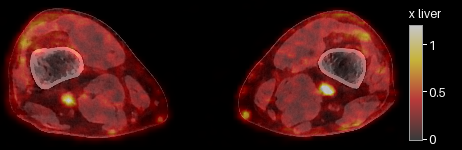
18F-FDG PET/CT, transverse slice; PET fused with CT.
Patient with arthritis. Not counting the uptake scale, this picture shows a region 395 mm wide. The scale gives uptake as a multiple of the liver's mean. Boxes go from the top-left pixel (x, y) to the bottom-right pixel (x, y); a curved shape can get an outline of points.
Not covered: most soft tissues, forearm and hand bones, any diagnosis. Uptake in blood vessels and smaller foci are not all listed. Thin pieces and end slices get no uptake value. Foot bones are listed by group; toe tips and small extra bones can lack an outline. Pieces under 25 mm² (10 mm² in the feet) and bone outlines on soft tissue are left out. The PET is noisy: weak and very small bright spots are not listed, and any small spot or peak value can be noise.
Thighs.
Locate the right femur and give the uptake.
At (29, 46) to (84, 88); about 0.1 x liver.
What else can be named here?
Left femur: (318, 48) to (366, 87); about 0.1 x liver
A focus of increased uptake lies in the left thigh, at (319, 85) to (333, 94); peak above the display maximum of 1.2 x liver. Blood vessels and other physiologic uptake can look like this, as can disease.